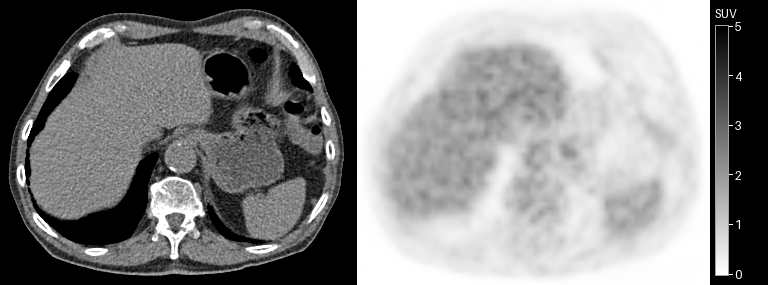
PET/CT with FDG, axial view; left: CT; right: PET, darker meaning more uptake.
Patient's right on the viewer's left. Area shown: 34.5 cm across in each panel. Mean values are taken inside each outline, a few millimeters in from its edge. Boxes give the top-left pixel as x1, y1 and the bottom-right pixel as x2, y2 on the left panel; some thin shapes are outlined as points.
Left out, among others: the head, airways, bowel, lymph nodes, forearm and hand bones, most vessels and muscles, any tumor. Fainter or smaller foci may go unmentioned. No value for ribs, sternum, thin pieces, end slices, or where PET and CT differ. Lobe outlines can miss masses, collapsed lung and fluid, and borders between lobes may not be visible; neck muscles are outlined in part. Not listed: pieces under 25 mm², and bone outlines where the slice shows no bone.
Level of the lung bases and upper abdomen.
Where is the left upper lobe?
At x1=291 y1=67 x2=310 y2=87.
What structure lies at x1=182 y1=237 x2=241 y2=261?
Left deep back muscles, SUVmean 0.6.
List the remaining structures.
Stomach: x1=192 y1=105 x2=284 y2=192 and x1=202 y1=51 x2=250 y2=99; SUVmean 0.7, well below the liver
Left ribs: x1=322 y1=107 x2=328 y2=124 and x1=326 y1=140 x2=333 y2=156 and x1=309 y1=193 x2=327 y2=221 and x1=246 y1=245 x2=278 y2=252
Liver: x1=29 y1=43 x2=210 y2=219; SUVmean 1.8
Right ribs: x1=46 y1=67 x2=64 y2=90 and x1=23 y1=119 x2=31 y2=138 and x1=17 y1=163 x2=24 y2=184 and x1=32 y1=213 x2=56 y2=236 and x1=85 y1=248 x2=105 y2=255
Right lower lobe: outline 149,156 156,159 147,180 144,212 127,238 108,243 80,243 58,232 46,221 45,217 67,224 82,217 101,221 112,217 115,208 122,204 131,190 140,165 and outline 69,73 74,74 71,86 48,111 41,129 36,131 28,144 35,120 52,88; SUVmean 0.4, well below the liver
Inferior vena cava: x1=142 y1=136 x2=151 y2=142
Spleen: x1=242 y1=177 x2=305 y2=239; SUVmean 1.5, below the liver
Left lower lobe: x1=209 y1=210 x2=239 y2=239
Right deep back muscles: x1=114 y1=236 x2=168 y2=261; SUVmean 0.6
Aorta: x1=165 y1=142 x2=196 y2=172; SUVmean 1.6, similar to the liver
Vertebrae (parts of two levels): x1=151 y1=177 x2=202 y2=236 and x1=159 y1=228 x2=184 y2=258 and x1=152 y1=230 x2=158 y2=239; SUVmean 1.5